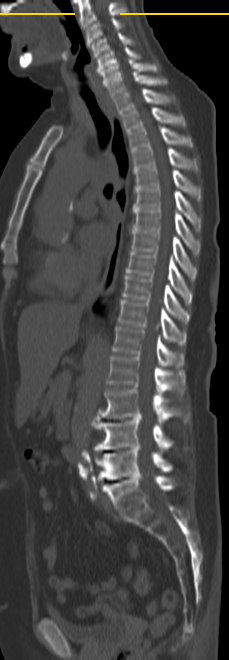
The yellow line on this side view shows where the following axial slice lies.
Level: C2.
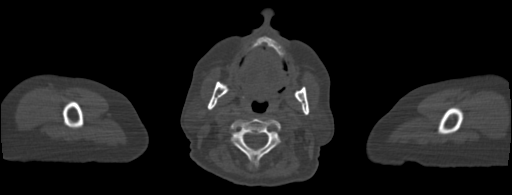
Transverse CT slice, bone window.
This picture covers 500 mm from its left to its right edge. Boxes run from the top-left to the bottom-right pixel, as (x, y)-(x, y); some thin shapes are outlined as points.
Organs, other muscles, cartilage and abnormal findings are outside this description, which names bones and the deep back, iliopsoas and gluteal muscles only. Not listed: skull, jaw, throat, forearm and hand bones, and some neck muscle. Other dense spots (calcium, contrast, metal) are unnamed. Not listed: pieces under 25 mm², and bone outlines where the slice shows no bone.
| Structure | Location |
|---|---|
| C2 vertebra | (231, 119)-(280, 165) |
| left humerus | (437, 107)-(463, 135) |
| right humerus | (62, 101)-(83, 128) |